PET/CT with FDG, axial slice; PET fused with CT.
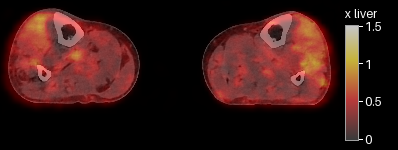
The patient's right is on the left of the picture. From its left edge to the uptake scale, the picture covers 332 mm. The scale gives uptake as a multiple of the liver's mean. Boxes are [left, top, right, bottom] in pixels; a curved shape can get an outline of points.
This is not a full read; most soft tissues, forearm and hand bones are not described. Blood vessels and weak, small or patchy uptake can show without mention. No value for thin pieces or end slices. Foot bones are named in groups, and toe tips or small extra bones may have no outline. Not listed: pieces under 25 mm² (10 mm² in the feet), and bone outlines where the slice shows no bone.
Lower legs.
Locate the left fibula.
At [292, 71, 304, 85].
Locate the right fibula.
At [37, 65, 51, 81].
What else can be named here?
Left tibia: [261, 14, 292, 47]; mean uptake 0.2 times the liver's
Right tibia: [53, 11, 83, 47]; mean uptake 0.3 times the liver's